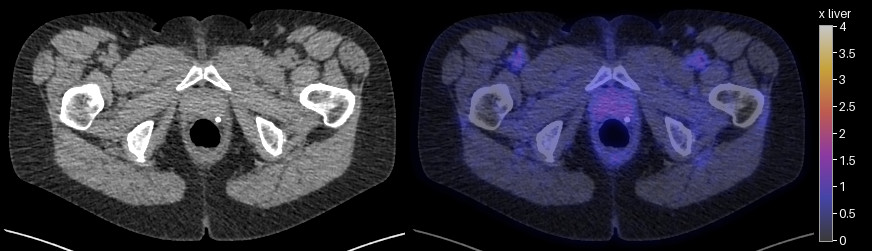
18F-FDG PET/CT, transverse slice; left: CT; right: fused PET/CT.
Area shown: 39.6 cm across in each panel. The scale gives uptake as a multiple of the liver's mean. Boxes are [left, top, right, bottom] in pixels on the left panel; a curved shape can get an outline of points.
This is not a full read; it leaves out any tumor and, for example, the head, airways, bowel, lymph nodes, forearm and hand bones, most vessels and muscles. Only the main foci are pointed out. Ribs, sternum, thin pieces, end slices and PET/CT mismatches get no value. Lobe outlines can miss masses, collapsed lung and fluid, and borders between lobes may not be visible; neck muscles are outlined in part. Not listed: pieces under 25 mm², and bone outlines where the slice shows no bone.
The slice passes through the pelvis.
Left gluteus maximus, [230, 128, 352, 204], mean uptake 0.3 times the liver's. Right gluteus maximus [53, 130, 182, 203]: mean uptake 0.3 times the liver's. Left iliopsoas [293, 64, 317, 84]: mean uptake 0.4 times the liver's. The right iliopsoas is at [92, 73, 108, 89]. Left ischium, [256, 116, 285, 155], mean uptake 0.5 times the liver's. The left pubic bone is at [204, 64, 229, 92]. Right ischium, [127, 121, 152, 161], mean uptake 0.5 times the liver's. The right pubic bone is at [176, 65, 202, 91]. Left femur [299, 83, 354, 127]: mean uptake 0.2 times the liver's. Right femur [59, 83, 103, 129]: mean uptake 0.3 times the liver's.